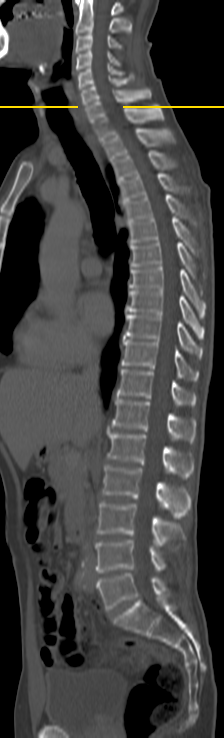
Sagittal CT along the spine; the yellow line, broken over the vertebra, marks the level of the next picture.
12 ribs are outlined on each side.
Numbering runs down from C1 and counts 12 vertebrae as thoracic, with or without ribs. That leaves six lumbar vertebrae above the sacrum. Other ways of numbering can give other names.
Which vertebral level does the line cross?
The slice is at C7.
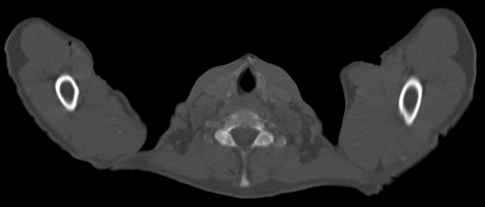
CT, axial slice, bone window.
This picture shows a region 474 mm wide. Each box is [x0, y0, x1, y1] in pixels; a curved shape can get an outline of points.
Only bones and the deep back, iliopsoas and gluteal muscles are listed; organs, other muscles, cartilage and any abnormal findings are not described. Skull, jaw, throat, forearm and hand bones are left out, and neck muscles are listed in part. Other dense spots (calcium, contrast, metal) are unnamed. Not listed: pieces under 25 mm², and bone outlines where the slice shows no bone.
C7 vertebra: [206, 112, 273, 147] and [269, 123, 276, 127]. Part of T1: [275, 137, 285, 145] and [241, 174, 248, 185]. Left humerus at [398, 76, 422, 126]. The right humerus is at [55, 73, 78, 111]. The left deep back muscles (part) are at [251, 152, 276, 179]. Right deep back muscles (part) at [206, 146, 234, 175].